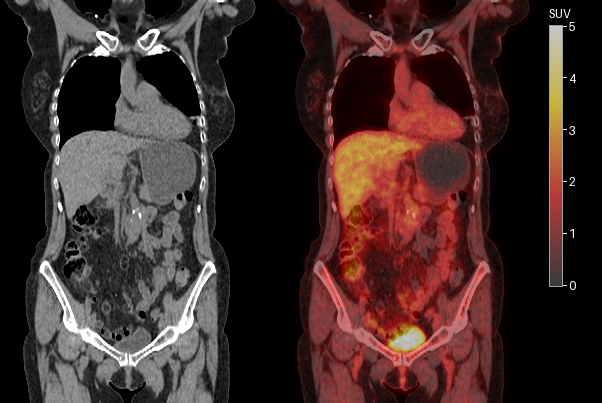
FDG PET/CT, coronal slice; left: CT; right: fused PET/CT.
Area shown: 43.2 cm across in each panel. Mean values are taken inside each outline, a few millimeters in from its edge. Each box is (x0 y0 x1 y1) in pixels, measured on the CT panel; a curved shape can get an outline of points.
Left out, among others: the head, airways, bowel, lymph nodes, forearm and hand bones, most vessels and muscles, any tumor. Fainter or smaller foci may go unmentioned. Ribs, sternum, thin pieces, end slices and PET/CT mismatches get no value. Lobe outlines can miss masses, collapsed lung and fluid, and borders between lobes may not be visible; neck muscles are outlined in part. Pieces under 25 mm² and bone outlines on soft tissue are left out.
The plane lies in the front part of the trunk.
Bladder, (114 328 150 351), peak above the display maximum of SUV 5. Liver (59 131 153 216): mean SUV 2.7. Lower lobe of the right lung (57 105 111 147): mean SUV 0.3, well below the liver. Middle lobe of the right lung, (58 88 118 119), mean SUV 0.3, well below the liver. Upper lobe of the left lung (136 52 199 115): mean SUV 0.3, well below the liver. Upper lobe of the right lung, (60 56 119 93), mean SUV 0.3, well below the liver. The pancreas is at (102 184 122 209) and (140 184 150 200), mean SUV 1.9, below the liver. The stomach with its contents is at (139 141 195 203), mean SUV 0.6, well below the liver. The heart muscle is at outline 159,103 174,105 186,116 190,122 190,132 185,138 167,140 156,136 150,130 145,119 145,111, mean SUV 1.9, below the liver. The right atrium is at (112 96 131 132), mean SUV 1.7, below the liver. Left ventricle (156 109 187 136): mean SUV 1.9, below the liver. Right ventricle (128 96 160 136): mean SUV 1.8, below the liver. Aorta (120 58 141 106) and (126 187 141 243): mean SUV 1.6, below the liver. Left external iliac artery: (159 313 163 318). The right external iliac artery is at (91 311 94 318). The left external iliac or femoral vein is at (158 317 164 329). Right external iliac or femoral vein at (91 319 94 325). Portal or splenic vein at (108 178 120 183). The pulmonary artery is at (138 81 158 96), mean SUV 1.5, below the liver. The left gluteus medius is at (203 279 215 325), mean SUV 1.0. The right gluteus medius is at (34 289 47 335), mean SUV 1.0. Left gluteus minimus (195 287 207 327): mean SUV 0.9. Right gluteus minimus (46 283 59 325): mean SUV 1.0. Left iliopsoas muscle outline 197,276 193,290 190,292 176,320 166,321 163,306 164,294 167,292 173,300 176,300 180,294 191,286 and (177 345 195 359): mean SUV 1.1. Right iliopsoas muscle, outline 60,283 63,283 66,290 82,304 85,304 87,300 90,315 90,321 87,325 81,325 77,320 and (60 347 78 361), mean SUV 1.1. Left iliac bone, acetabulum and pubis outline 206,261 212,262 214,271 202,283 196,296 193,310 191,311 193,320 190,327 179,329 174,342 171,344 166,344 158,350 149,351 135,366 130,365 128,363 128,354 143,349 161,333 161,330 167,324 176,324 180,320: mean SUV 1.4. The right iliac bone, acetabulum and pubis are at outline 43,261 47,261 50,264 52,273 66,296 66,301 78,327 85,328 87,326 116,351 123,352 127,360 125,365 120,366 117,360 109,353 93,346 90,342 82,340 78,333 69,331 65,327 63,320 64,309 60,305 58,296 48,279 39,271 40,264, mean SUV 1.4. Left clavicle (137 28 158 50): mean SUV 0.6. Right clavicle, (97 32 117 50), mean SUV 1.0. Left humerus: (213 0 224 1). Right ribs: (88 47 99 55) and (71 60 75 65) and (60 77 63 83) and (54 88 58 96) and (53 103 56 110) and (54 116 57 125) and (55 135 59 145) and (55 156 58 164) and (54 178 57 186) and (58 201 61 209). Left ribs: (155 45 169 51) and (181 58 183 61) and (192 75 195 80) and (195 84 199 93) and (200 101 202 110) and (200 116 204 125) and (201 131 205 141) and (201 156 205 164) and (200 176 204 188) and (197 204 199 211).